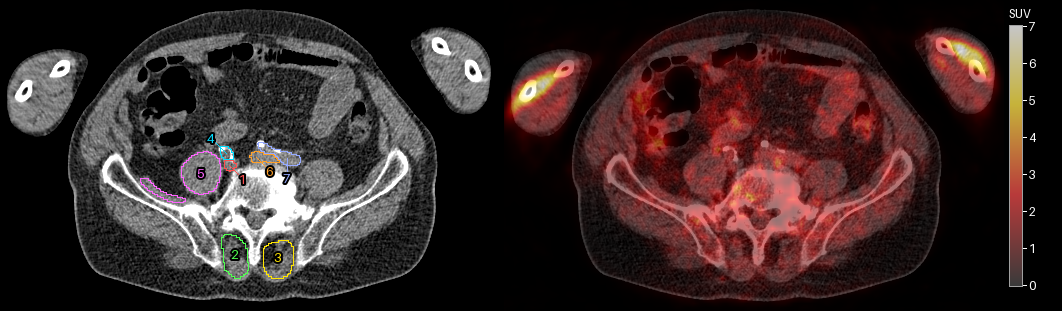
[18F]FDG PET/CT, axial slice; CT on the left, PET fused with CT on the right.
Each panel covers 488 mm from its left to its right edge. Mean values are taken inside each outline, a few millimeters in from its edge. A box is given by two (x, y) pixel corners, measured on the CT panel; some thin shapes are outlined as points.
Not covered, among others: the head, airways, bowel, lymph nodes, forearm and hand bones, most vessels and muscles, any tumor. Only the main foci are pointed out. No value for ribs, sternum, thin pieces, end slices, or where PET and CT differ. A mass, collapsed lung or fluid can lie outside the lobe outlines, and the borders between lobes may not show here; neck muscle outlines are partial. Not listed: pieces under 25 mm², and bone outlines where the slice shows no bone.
The slice passes through the pelvis.
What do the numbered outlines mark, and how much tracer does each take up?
1: right common iliac vein
2: right deep back muscles, SUVmean 1.2
3: left deep back muscles, SUVmean 1.0
4: right common iliac artery
5: right psoas and iliacus, SUVmean 1.3
6: left common iliac vein
7: left common iliac artery, SUVmean 1.7
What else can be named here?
Left gluteus maximus: (326, 254)-(347, 262)
Right gluteus maximus: (160, 251)-(193, 268); SUVmean 0.7
Left gluteus medius: (329, 180)-(407, 248); SUVmean 1.1
Right gluteus medius: (101, 188)-(188, 248); SUVmean 0.9
Left iliopsoas: (301, 155)-(385, 202); SUVmean 1.1
Left ilium: outline (392, 148) (405, 155) (408, 168) (404, 176) (390, 190) (343, 214) (323, 237) (322, 251) (305, 264) (297, 265) (301, 237) (321, 206) (350, 202) (367, 192); SUVmean 1.8
Right ilium: outline (114, 152) (119, 152) (128, 173) (152, 197) (171, 205) (194, 205) (197, 216) (216, 242) (220, 265) (212, 267) (197, 256) (189, 235) (170, 216) (104, 182) (103, 165); SUVmean 1.6
Sacrum: (195, 205)-(211, 221) and (301, 206)-(313, 219)
Vertebra: (211, 169)-(303, 264); SUVmean 2.1
A focus of increased uptake lies in or next to an elbow, forearm or hand, at (9, 73)-(53, 109); peak above SUV 7, the top of the scale. Focal uptake in or next to an elbow, forearm or hand, at (445, 41)-(482, 72): peak above SUV 7, the top of the scale.